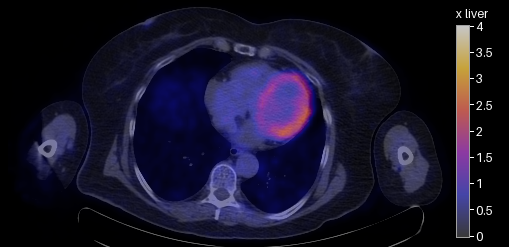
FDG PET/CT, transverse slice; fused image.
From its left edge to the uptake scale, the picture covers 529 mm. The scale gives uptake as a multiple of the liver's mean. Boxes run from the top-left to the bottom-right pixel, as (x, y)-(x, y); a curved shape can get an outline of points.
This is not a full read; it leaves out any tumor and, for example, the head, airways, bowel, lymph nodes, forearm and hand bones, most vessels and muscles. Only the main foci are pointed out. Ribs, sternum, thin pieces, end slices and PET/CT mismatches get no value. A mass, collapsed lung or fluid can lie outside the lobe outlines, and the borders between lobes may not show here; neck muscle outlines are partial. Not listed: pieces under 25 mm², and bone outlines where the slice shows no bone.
The slice passes through the chest.
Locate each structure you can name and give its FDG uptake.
Outlined structures:
Lower lobe of the left lung: (241, 136)-(323, 211); about 0.3 x liver
Lower lobe of the right lung: (134, 79)-(229, 200); about 0.3 x liver
Middle lobe of the right lung: (152, 48)-(229, 94); about 0.2 x liver
Upper lobe of the left lung: (296, 98)-(323, 137)
Heart muscle: outline (284, 75) (294, 76) (303, 84) (308, 97) (308, 109) (304, 122) (293, 135) (272, 141) (267, 137) (285, 131) (299, 116) (302, 107) (300, 89) (292, 81) (284, 81) (258, 103) (251, 114) (248, 105) (268, 83); up to 2.5 x liver
Left atrium: (237, 119)-(265, 144); about 0.6 x liver
Right atrium: (204, 78)-(246, 128); about 0.7 x liver
Left ventricle: (252, 82)-(301, 136); about 1.1 x liver
Right ventricle: (229, 62)-(284, 105); about 0.7 x liver
Aorta: (236, 152)-(258, 177); about 0.6 x liver
IVC: (228, 124)-(235, 132)
Left paraspinal muscles: (221, 208)-(257, 224); about 0.4 x liver
Right paraspinal muscles: (178, 205)-(214, 218); about 0.4 x liver
Left humerus: (398, 146)-(412, 164); about 0.3 x liver
Right humerus: (38, 139)-(56, 156); about 0.3 x liver
Sternum: (234, 44)-(255, 55)
Vertebrae (parts of two levels): (198, 165)-(242, 211) and (215, 209)-(219, 219); about 0.6 x liver
Right ribs: (156, 54)-(177, 68) and (135, 84)-(145, 101) and (130, 116)-(134, 137) and (133, 161)-(159, 201)
Left ribs: (306, 73)-(318, 85) and (323, 108)-(330, 125) and (320, 141)-(329, 168) and outline (308, 192) (310, 192) (310, 195) (291, 214) (279, 219) (266, 217) (288, 210) (297, 204)